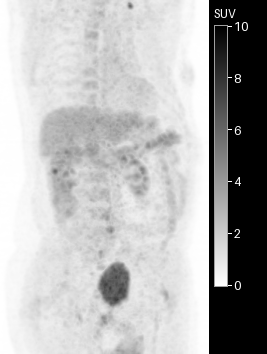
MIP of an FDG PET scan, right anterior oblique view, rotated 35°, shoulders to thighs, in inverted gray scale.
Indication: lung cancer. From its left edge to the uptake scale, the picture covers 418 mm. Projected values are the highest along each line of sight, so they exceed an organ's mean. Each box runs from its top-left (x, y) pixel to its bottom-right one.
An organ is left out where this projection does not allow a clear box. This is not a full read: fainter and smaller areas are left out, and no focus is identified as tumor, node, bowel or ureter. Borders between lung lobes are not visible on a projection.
Visible uptake, head to foot:
Liver: (38, 105) to (148, 167); projected value about SUV 2.9
Right kidney: (46, 142) to (83, 194); peak SUV 6.0 in this picture
Left kidney: (113, 143) to (152, 201); peak SUV 4.9 in this picture
Urinary bladder: (95, 262) to (132, 308); peak SUV 7.7 in this picture
Focal uptake over the left clavicle, at (127, 2) to (133, 9): peak SUV 5.8 in this picture.
Further increased uptake at (157, 137) to (164, 143) (peak SUV 4.5 in this picture) lies outside the named organs, though on this projection it may overlap them.